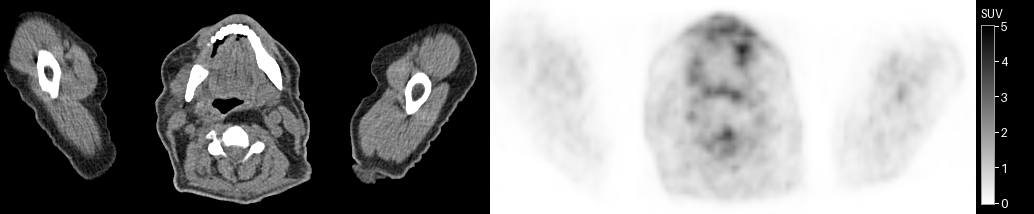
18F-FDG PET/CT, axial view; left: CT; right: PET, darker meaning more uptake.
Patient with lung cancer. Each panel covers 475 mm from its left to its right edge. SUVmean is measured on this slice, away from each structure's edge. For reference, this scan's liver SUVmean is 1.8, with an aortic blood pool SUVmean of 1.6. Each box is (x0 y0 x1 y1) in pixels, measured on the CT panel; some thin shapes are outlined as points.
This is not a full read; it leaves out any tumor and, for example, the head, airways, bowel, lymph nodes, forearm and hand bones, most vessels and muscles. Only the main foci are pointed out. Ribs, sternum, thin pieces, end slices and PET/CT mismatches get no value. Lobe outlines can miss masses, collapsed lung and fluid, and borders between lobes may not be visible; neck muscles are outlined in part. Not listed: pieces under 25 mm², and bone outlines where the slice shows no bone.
Level of the middle cervical spine.
[{"structure": "left humerus", "location": "(405 73 430 114)", "uptake": "SUVmean 1.1"}, {"structure": "right humerus", "location": "(38 51 60 98)", "uptake": "SUVmean 0.7"}, {"structure": "cervical vertebrae (parts of two levels)", "location": "(223 126 247 145) and (206 131 223 154) and (251 142 263 151)", "uptake": "SUVmean 2.9"}]
Focal uptake at the level of the middle of the neck, over 4 cm in front of the spine, near the midline, at (218 22 264 65): peak SUV 4.3 in this picture. There is a focus of increased uptake at the level of the middle of the neck, near the midline, in front of the spine (peak SUV 3.2 in this picture), at (215 87 251 99).